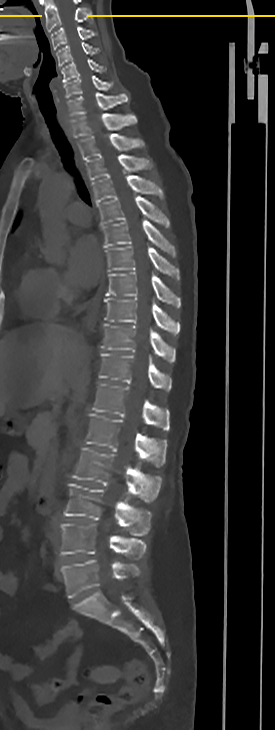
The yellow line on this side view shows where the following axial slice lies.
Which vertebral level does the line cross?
Level: C2.
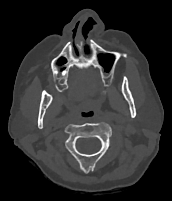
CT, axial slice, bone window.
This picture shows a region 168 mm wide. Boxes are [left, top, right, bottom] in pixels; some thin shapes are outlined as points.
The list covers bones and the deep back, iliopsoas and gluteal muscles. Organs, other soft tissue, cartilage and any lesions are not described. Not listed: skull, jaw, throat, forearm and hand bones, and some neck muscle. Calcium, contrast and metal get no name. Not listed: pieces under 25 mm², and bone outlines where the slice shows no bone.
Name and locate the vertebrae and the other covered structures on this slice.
C2 vertebra: [65, 121, 111, 173]